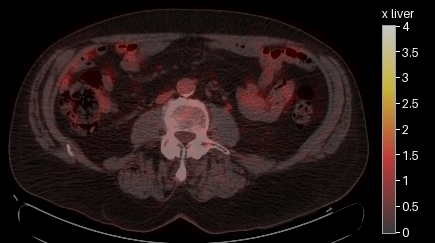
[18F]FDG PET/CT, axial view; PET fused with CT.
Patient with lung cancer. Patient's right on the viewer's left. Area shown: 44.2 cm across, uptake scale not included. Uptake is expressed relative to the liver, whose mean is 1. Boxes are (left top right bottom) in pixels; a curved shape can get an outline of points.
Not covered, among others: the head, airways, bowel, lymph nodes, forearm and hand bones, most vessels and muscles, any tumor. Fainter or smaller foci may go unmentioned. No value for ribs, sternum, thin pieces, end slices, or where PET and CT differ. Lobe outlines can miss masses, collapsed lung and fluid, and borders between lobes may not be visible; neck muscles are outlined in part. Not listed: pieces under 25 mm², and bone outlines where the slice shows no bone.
The slice passes through the abdomen.
Structures:
- Aorta: (176 77 194 94); about 0.7 x liver
- IVC: (156 93 170 102)
- Left paraspinal muscles: (189 154 242 199); about 0.2 x liver
- Right paraspinal muscles: (120 155 174 198); about 0.2 x liver
- Left psoas muscle: (211 108 237 145); about 0.2 x liver
- Right psoas muscle: (133 110 159 144); about 0.2 x liver
- Vertebrae (parts of two levels): (161 99 228 156) and (167 145 179 158) and (187 146 198 157) and (176 164 185 179); about 0.5 x liver